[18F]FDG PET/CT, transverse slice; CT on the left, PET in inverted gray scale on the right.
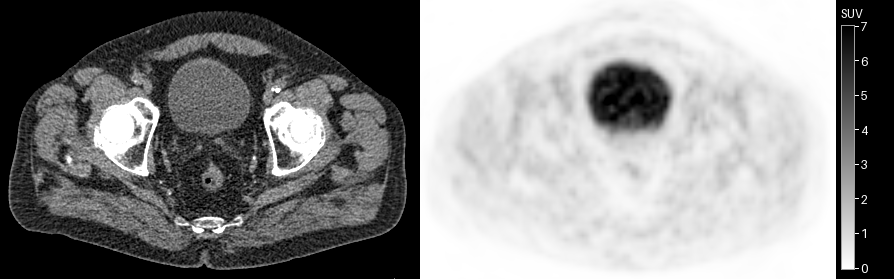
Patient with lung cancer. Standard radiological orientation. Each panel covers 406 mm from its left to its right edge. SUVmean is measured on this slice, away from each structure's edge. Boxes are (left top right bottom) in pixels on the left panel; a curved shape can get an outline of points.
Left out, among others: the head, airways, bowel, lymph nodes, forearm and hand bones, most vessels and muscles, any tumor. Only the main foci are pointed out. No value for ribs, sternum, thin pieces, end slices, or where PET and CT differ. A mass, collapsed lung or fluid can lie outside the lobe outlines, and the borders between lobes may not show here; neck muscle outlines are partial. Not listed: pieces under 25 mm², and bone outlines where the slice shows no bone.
Pelvis.
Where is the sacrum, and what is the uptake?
At (176 216 242 232); SUVmean 0.7.
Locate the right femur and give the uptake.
At (95 107 133 142); SUVmean 0.7.
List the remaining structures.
Left external iliac or femoral artery: (273 78 285 91)
Right gluteus minimus: (68 135 110 168)
Right gluteus maximus: (43 180 181 248); SUVmean 0.7
Urinary bladder: (168 58 249 133); peak above SUV 7, the top of the scale
Right ilium and acetabulum: (97 96 159 175); SUVmean 0.9
Right gluteus medius: (34 121 79 174); SUVmean 1.2
Left iliopsoas: (282 81 330 106); SUVmean 1.5
Right external iliac or femoral vein: (142 79 153 92)
Right external iliac or femoral artery: (131 72 142 83)
Left gluteus minimus: outline 346,115 352,118 352,131 344,145 324,168 308,172 311,164 330,145; SUVmean 0.9
Left ilium and acetabulum: (263 101 324 175); SUVmean 1.0
Left femur: (293 122 312 138)
Left gluteus maximus: (233 187 378 245); SUVmean 0.7
Left gluteus medius: (331 133 381 185); SUVmean 1.1
Left external iliac or femoral vein: (263 89 273 103)
Right iliopsoas: (89 75 131 100); SUVmean 1.3